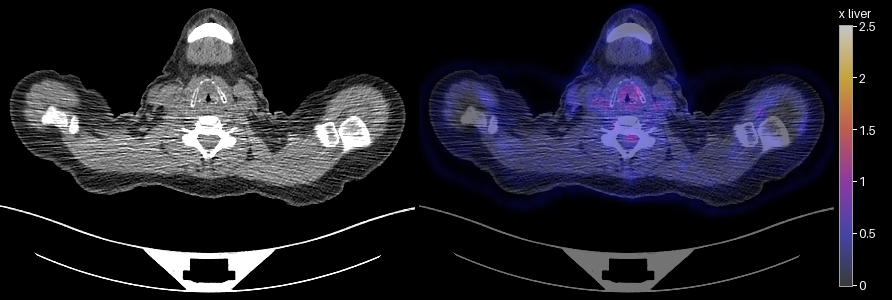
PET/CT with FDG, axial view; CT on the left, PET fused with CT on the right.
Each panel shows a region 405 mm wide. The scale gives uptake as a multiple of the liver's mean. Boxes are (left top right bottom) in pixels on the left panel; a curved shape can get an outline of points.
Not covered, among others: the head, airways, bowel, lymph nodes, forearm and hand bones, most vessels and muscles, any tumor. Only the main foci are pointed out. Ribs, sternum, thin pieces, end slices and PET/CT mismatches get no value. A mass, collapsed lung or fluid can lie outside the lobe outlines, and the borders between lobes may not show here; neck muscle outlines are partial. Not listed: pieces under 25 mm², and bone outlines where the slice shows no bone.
Level of the middle cervical spine.
[{"structure": "left deep back muscles (part)", "location": "(214 148 241 172)", "uptake": "mean uptake 0.3 times the liver's"}, {"structure": "right deep back muscles (part)", "location": "(170 144 198 170)", "uptake": "mean uptake 0.3 times the liver's"}, {"structure": "left clavicle", "location": "(315 123 339 146)", "uptake": "mean uptake 0.3 times the liver's"}, {"structure": "right clavicle", "location": "(69 117 78 133)"}, {"structure": "left scapula", "location": "(338 117 368 151)", "uptake": "mean uptake 0.2 times the liver's"}, {"structure": "right scapula", "location": "(42 108 68 130)"}, {"structure": "cervical vertebrae (parts of two levels)", "location": "(199 116 216 123) and (182 122 235 158)"}]